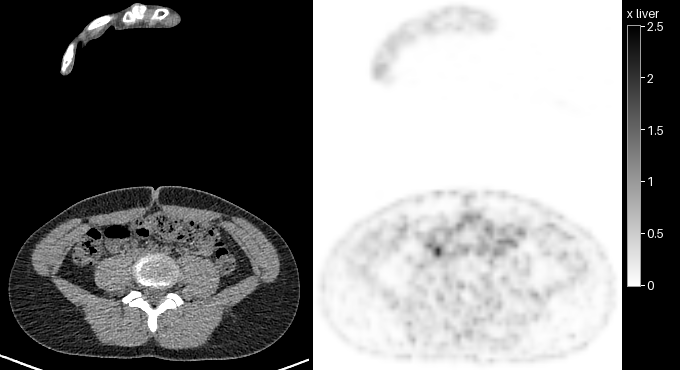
[18F]FDG PET/CT, axial view; CT on the left, PET in inverted gray scale on the right.
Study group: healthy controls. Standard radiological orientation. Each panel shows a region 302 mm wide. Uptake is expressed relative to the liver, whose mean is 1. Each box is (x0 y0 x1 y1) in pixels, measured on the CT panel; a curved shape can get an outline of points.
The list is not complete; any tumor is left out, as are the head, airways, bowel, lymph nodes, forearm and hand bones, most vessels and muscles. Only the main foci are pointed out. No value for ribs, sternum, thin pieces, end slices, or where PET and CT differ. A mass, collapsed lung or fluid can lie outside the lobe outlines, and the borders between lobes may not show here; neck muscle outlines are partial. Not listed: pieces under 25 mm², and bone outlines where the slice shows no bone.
Abdominal level.
Left common iliac artery: (161 246 171 253). The right common iliac artery is at (148 244 158 251). Left deep back muscles (161 303 220 347): mean uptake 0.3 times the liver's. Right deep back muscles (87 303 146 344): mean uptake 0.3 times the liver's. Left psoas (179 255 217 293): mean uptake 0.3 times the liver's. Right psoas (95 254 132 290): mean uptake 0.4 times the liver's. The vertebrae (parts of two levels) are at (124 291 140 302) and (168 294 181 305) and outline 136,298 146,301 153,311 165,300 174,301 175,307 165,308 159,313 155,318 155,330 152,330 148,325 147,312 137,305 130,305.